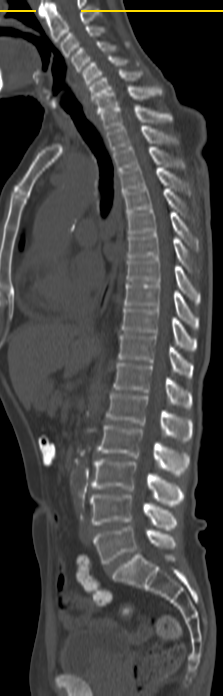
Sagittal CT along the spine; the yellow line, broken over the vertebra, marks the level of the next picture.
The line crosses the front arch of C1, the atlas.
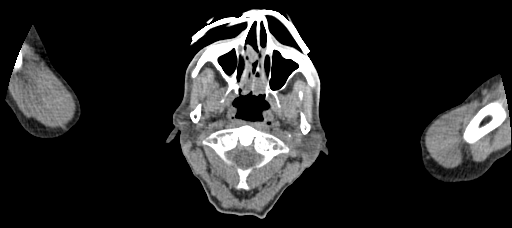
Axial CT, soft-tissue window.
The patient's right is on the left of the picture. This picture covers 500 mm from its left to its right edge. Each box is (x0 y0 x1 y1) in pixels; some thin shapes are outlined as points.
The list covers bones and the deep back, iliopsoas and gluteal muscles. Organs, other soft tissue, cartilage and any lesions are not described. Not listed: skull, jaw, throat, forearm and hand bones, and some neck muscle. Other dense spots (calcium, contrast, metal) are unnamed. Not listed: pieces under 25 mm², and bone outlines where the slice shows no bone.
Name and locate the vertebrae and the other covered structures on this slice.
| Structure | Location |
|---|---|
| C1 vertebra | outline 241,127 276,137 288,148 287,152 277,153 260,166 266,156 255,149 257,137 253,133 238,133 234,146 224,150 222,155 203,143 217,131 |
| part of C2 | (238 171 248 189) and (240 133 251 144) |
| left humerus | (463 103 505 142) |
| right humerus | (17 58 21 66) |